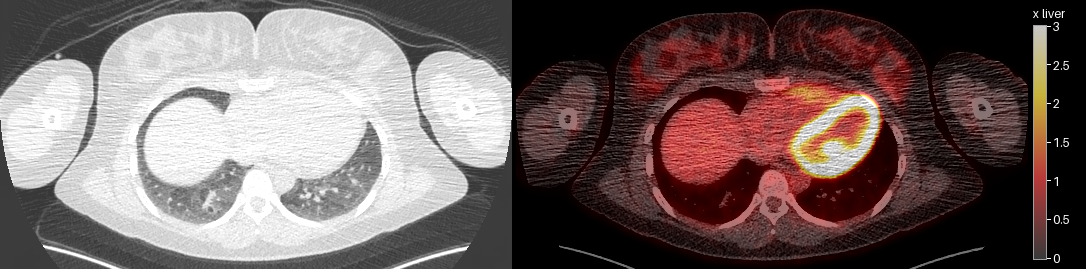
18F-FDG PET/CT, axial view (lung window); CT on the left, PET fused with CT on the right.
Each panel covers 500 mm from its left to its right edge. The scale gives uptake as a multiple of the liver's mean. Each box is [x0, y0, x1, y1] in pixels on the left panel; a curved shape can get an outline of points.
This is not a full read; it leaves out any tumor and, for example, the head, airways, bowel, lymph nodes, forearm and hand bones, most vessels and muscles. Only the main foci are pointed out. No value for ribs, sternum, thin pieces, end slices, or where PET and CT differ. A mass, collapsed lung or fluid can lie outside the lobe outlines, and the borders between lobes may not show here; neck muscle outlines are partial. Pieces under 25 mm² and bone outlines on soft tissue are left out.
Level of the lung bases and upper abdomen.
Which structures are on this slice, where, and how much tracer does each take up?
Outlined structures:
- Liver: [147, 102, 226, 176]; mean uptake on this slice 1.0 times the whole liver's mean
- Lower lobe of the left lung: [281, 154, 381, 221]; about 0.4 x liver
- Lower lobe of the right lung: outline 149,116 152,121 146,131 145,155 151,169 161,177 172,181 191,179 206,173 221,158 252,165 244,173 234,203 223,215 208,223 189,223 167,215 152,203 141,181 136,153 136,136; about 0.4 x liver
- Middle lobe of the right lung: [149, 88, 229, 118]
- Upper lobe of the left lung: [351, 122, 380, 158]
- Heart muscle: outline 334,99 344,100 356,109 360,119 359,138 350,153 333,167 322,171 303,170 298,163 313,165 323,162 348,142 354,128 351,111 344,105 332,105 317,111 305,124 292,131 282,144 278,141 278,134 309,106; above the display maximum of 3 x liver
- Left atrium: [275, 146, 294, 162]
- Right atrium: [231, 108, 273, 153]; about 0.9 x liver
- Left ventricle: [283, 106, 353, 164]; about 1.8 x liver
- Right ventricle: [241, 86, 334, 136]; about 1.1 x liver
- Aorta: [275, 171, 294, 192]; about 0.8 x liver
- IVC: [235, 148, 258, 160]
- Left paraspinal muscles: [261, 216, 305, 241]; about 0.3 x liver
- Right paraspinal muscles: [217, 216, 253, 242]; about 0.3 x liver
- Left humerus: [455, 97, 476, 118]; about 0.2 x liver
- Right humerus: [43, 108, 61, 129]; about 0.3 x liver
- Sternum: [239, 78, 271, 90]
- Vertebrae (parts of two levels): [243, 171, 271, 210] and [246, 211, 270, 224]
- Right ribs: [149, 97, 162, 110] and [129, 125, 137, 142] and [131, 154, 136, 175] and [137, 186, 157, 215] and outline 240,194 244,199 243,203 227,221 213,227 203,227 226,214
- Left ribs: [343, 92, 360, 105] and [377, 126, 385, 142] and [383, 154, 388, 175] and [357, 189, 376, 215] and outline 274,194 290,213 320,225 301,224 283,215 271,201